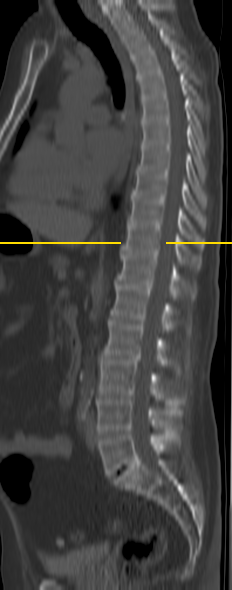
The yellow line on this side view shows where the following axial slice lies.
The line runs through the body of T11.
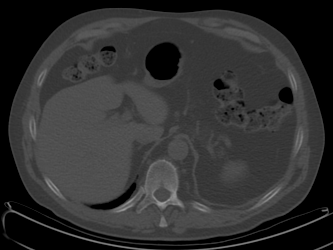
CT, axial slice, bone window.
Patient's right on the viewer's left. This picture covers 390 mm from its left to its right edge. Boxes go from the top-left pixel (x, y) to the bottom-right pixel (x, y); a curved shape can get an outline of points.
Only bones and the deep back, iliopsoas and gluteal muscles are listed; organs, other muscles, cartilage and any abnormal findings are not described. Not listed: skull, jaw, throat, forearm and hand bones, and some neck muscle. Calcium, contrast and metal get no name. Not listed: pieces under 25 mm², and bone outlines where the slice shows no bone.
On this slice:
- Part of T10: (160, 217) to (166, 226)
- T11: (136, 160) to (183, 212)
- Left rib 8: (288, 72) to (296, 90)
- Left rib 9: (293, 128) to (302, 155)
- Left rib 10: (250, 186) to (280, 209)
- Left rib 11: (193, 202) to (211, 212)
- Right rib 8: (37, 69) to (45, 85)
- Right rib 9: (30, 117) to (34, 139)
- Right rib 10: (44, 177) to (64, 199)
- Right rib 11: (112, 188) to (143, 212)
- Left paraspinal muscles: (167, 209) to (219, 229)
- Right paraspinal muscles: (113, 207) to (158, 227)